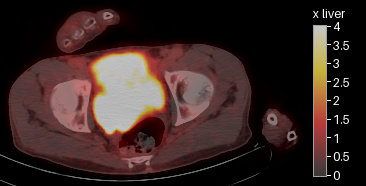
18F-FDG PET/CT, axial slice; fused image.
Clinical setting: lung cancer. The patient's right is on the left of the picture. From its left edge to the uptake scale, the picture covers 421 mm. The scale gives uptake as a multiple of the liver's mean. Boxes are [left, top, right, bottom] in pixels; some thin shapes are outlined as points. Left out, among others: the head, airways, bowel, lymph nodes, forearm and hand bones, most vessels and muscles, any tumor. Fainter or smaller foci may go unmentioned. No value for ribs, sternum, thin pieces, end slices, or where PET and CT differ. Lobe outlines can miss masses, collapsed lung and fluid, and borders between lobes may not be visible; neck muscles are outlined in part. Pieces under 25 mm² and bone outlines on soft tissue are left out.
Pelvis.
Anatomy and uptake:
- Urinary bladder: [93, 61, 163, 118]; peak over 4 x liver, where the scale ends
- Left external iliac or femoral artery: [171, 48, 182, 58]
- Right external iliac or femoral artery: [69, 59, 79, 67]
- Left external iliac or femoral vein: [160, 56, 173, 71]
- Right external iliac or femoral vein: [79, 64, 86, 74]
- Left gluteus maximus: [160, 109, 242, 160]; mean uptake 0.3 times the liver's
- Right gluteus maximus: [20, 130, 121, 166]; mean uptake 0.3 times the liver's
- Left gluteus medius: [220, 63, 245, 115]; mean uptake 0.3 times the liver's
- Right gluteus medius: [10, 86, 42, 132]; mean uptake 0.3 times the liver's
- Left gluteus minimus: [209, 62, 229, 110]; mean uptake 0.3 times the liver's
- Right gluteus minimus: outline 33,89 37,91 39,99 58,125 45,121 31,108; mean uptake 0.4 times the liver's
- Left iliopsoas: [174, 48, 204, 69]; mean uptake 0.4 times the liver's
- Right iliopsoas: [40, 60, 78, 80]; mean uptake 0.4 times the liver's
- Left ilium and acetabulum: [165, 71, 208, 125]; mean uptake 0.5 times the liver's
- Right ilium and acetabulum: [53, 80, 90, 132]; mean uptake 0.6 times the liver's
- Coccyx or lowest sacrum: [120, 154, 155, 166]
- Left femur: [184, 73, 213, 104]; mean uptake 0.2 times the liver's
- Right femur: [51, 90, 77, 111]
On PET there is increased uptake at [91, 52, 164, 134], in or next to the urinary bladder (peak over 4 x liver, where the scale ends).